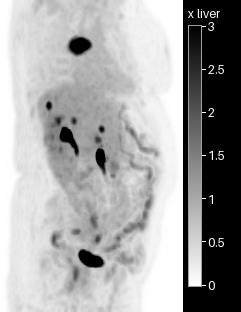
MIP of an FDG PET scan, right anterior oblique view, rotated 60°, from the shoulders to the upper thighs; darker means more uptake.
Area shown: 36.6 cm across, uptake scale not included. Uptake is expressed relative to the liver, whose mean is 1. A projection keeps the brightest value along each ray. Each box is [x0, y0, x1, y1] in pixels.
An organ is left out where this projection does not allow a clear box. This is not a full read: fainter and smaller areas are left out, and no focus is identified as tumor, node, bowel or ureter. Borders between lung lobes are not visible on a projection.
From top to bottom:
Liver: [35, 80, 127, 192]; projected value about 1.1 x the liver's mean
Right kidney: [39, 109, 76, 162]; peak above 3 times the liver's mean, the top of the scale
Left kidney: [84, 126, 123, 180]; peak above 3 times the liver's mean, the top of the scale
Urinary bladder: [76, 249, 108, 270]; peak above 3 times the liver's mean, the top of the scale
There is a focus of increased uptake in the left lung field, in or next to the left lower lobe (peak above 3 times the liver's mean, the top of the scale), at [66, 35, 92, 56]. There is a focus of increased uptake in the chest, right of the midline (peak above 3 times the liver's mean, the top of the scale), at [45, 101, 52, 110]. Focal uptake over the left adrenal gland, at [99, 126, 104, 132]: peak above 3 times the liver's mean, the top of the scale.
Further increased uptake at [95, 236, 100, 242] (peak uptake 2.3 times the liver's mean) lies outside the named organs, though on this projection it may overlap them.